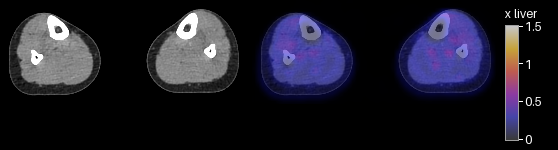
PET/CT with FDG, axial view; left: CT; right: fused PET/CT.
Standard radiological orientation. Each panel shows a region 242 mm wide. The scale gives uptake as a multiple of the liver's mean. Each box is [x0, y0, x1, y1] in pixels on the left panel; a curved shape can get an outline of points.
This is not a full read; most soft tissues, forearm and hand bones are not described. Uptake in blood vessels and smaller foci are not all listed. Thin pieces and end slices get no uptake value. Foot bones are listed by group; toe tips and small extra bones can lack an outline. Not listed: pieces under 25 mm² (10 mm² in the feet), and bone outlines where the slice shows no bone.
Lower legs.
[{"structure": "left fibula", "location": "[204, 44, 215, 57]"}, {"structure": "right fibula", "location": "[31, 50, 42, 64]"}, {"structure": "left tibia", "location": "[177, 13, 197, 39]", "uptake": "mean uptake 0.1 times the liver's"}, {"structure": "right tibia", "location": "[47, 15, 68, 40]", "uptake": "mean uptake 0.1 times the liver's"}]